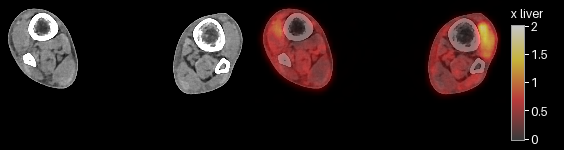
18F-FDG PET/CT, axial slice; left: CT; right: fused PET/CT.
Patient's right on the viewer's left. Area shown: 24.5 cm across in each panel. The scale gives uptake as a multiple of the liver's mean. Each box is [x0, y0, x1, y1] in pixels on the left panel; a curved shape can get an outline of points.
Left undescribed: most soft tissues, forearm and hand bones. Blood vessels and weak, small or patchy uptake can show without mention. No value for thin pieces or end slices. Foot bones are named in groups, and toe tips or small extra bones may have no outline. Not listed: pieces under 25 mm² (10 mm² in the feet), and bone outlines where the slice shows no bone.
Lower legs.
Left fibula at [215, 58, 231, 73]. Right fibula: [23, 52, 36, 65]. Left tibia, [193, 17, 226, 51], mean uptake 0.1 times the liver's. The right tibia is at [27, 12, 57, 41], mean uptake 0.1 times the liver's.
A focus of increased uptake lies in the left lower leg, next to the left tibia, at [222, 22, 239, 57]; peak uptake 1.7 times the liver's mean. Blood vessels and other physiologic uptake can look like this, as can disease.